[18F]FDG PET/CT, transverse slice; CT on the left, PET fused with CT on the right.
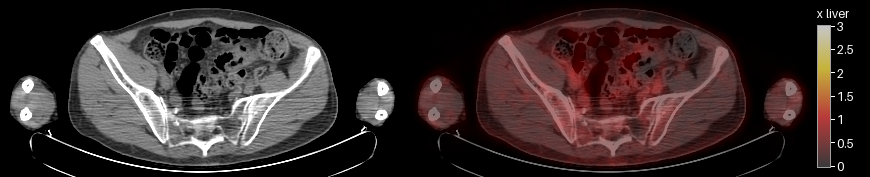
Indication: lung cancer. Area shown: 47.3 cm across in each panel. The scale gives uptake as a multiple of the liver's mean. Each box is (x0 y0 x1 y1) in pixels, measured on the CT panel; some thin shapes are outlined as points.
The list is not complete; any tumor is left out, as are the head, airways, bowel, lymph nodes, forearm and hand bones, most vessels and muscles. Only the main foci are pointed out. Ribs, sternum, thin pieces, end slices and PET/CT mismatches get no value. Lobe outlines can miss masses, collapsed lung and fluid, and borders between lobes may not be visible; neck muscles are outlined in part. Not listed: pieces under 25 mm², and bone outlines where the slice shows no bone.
The slice passes through the pelvis.
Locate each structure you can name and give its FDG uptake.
Right iliac artery at (159 69 164 76). Left iliac vein at (243 82 253 93). Right iliac vein at (160 76 169 88). The left deep back muscles are at (211 143 233 155). Right deep back muscles (174 145 200 156): mean uptake 0.4 times the liver's. Left gluteus maximus, (248 124 298 151), mean uptake 0.3 times the liver's. Right gluteus maximus outline 87,110 137,127 157,139 170,154 164,155 107,135 95,126: mean uptake 0.3 times the liver's. Left gluteus medius (263 66 326 127): mean uptake 0.2 times the liver's. Right gluteus medius (79 57 141 121): mean uptake 0.3 times the liver's. Right gluteus minimus at outline 92,50 99,55 130,100 111,89 90,58. Left iliopsoas, (252 55 304 91), mean uptake 0.2 times the liver's. Right iliopsoas, (110 43 156 87), mean uptake 0.3 times the liver's. The left ilium is at outline 311,47 318,50 319,57 309,73 268,110 255,136 248,144 243,145 242,135 247,121 249,98 278,92 291,86 303,74, mean uptake 0.5 times the liver's. Right ilium outline 96,36 101,38 122,69 159,99 165,124 161,140 155,135 135,100 117,81 100,52 91,43: mean uptake 0.5 times the liver's. The sacrum is at (163 98 249 155), mean uptake 0.5 times the liver's.